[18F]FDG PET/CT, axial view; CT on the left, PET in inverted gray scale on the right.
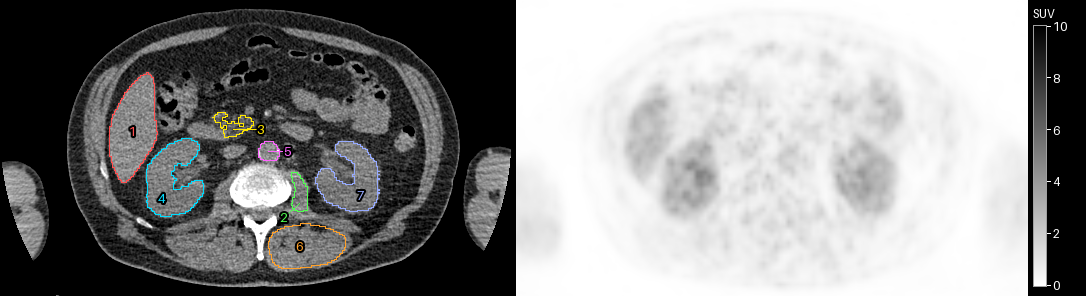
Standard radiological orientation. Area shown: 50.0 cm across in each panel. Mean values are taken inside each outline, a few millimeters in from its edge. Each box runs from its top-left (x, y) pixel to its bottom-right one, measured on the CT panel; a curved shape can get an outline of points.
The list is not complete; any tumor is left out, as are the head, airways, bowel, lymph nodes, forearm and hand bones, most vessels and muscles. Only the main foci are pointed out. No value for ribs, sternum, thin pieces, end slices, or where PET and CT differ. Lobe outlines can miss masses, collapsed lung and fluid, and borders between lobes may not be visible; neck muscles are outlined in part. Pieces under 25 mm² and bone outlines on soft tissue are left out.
The slice passes through the abdomen.
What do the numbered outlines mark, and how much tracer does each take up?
1: liver, mean SUV 2.3
2: left psoas muscle, mean SUV 0.8
3: pancreas
4: right kidney, mean SUV 2.8
5: aorta, mean SUV 1.7
6: left paraspinal muscles, mean SUV 0.8
7: left kidney, mean SUV 2.8
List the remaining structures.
IVC: (223, 144) to (245, 157)
Right paraspinal muscles: (172, 228) to (253, 268); mean SUV 0.8
Right psoas muscle: (214, 181) to (230, 216); mean SUV 0.8
Vertebra: (231, 172) to (290, 207) and outline (274, 217) (276, 224) (269, 228) (263, 237) (262, 259) (258, 259) (257, 237) (250, 227) (244, 225) (244, 218) (260, 226)
Right ribs: (101, 168) to (106, 176) and (137, 218) to (151, 227)
Increased uptake in or close to the right kidney lies at (170, 162) to (195, 186); SUV up to 4.9 here.